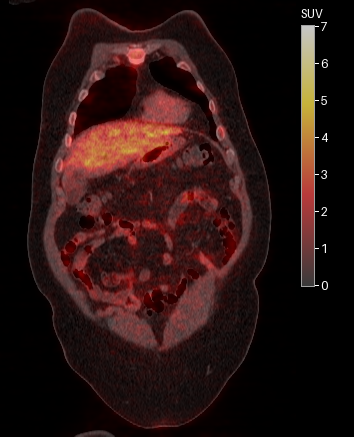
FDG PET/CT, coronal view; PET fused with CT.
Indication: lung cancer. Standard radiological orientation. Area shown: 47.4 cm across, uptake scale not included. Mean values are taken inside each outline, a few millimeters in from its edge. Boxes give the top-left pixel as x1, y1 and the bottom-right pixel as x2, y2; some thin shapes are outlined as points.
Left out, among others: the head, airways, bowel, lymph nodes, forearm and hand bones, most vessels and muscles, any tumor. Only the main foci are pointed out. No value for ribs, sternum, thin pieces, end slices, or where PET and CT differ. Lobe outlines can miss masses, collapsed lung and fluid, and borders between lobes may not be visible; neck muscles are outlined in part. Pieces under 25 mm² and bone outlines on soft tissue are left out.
The plane lies in the front part of the trunk.
Gallbladder x1=65 y1=176 x2=86 y2=203: SUVmean about 1.1. The liver is at x1=62 y1=122 x2=179 y2=187, SUVmean about 2.9. Right middle lobe x1=75 y1=88 x2=134 y2=132: SUVmean about 0.4. The left upper lobe is at outline 162,60 170,60 176,69 189,73 196,89 207,101 207,110 214,126 214,138 211,136 211,124 208,116 201,105 191,98 184,97 175,89 157,82 154,78 150,66 158,64, SUVmean about 0.2. The right upper lobe is at x1=93 y1=68 x2=135 y2=89, SUVmean about 0.5. Stomach x1=131 y1=137 x2=184 y2=168: SUVmean about 2.0. Right ventricle, x1=143 y1=90 x2=187 y2=123, SUVmean about 1.6. The sternum is at x1=127 y1=45 x2=144 y2=65. Right ribs: x1=90 y1=71 x2=95 y2=78 and x1=79 y1=90 x2=87 y2=100 and x1=70 y1=113 x2=76 y2=123 and x1=65 y1=135 x2=70 y2=145 and x1=56 y1=159 x2=62 y2=172. Left ribs at x1=181 y1=62 x2=184 y2=68 and x1=196 y1=83 x2=202 y2=91 and x1=208 y1=101 x2=213 y2=112 and x1=216 y1=128 x2=224 y2=140 and x1=228 y1=150 x2=233 y2=155.